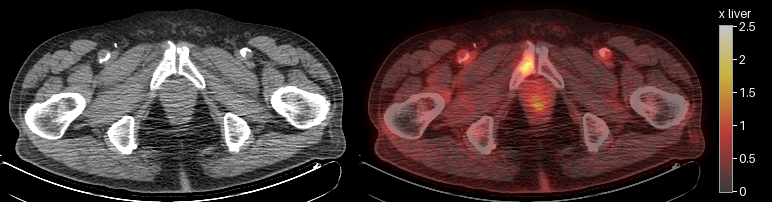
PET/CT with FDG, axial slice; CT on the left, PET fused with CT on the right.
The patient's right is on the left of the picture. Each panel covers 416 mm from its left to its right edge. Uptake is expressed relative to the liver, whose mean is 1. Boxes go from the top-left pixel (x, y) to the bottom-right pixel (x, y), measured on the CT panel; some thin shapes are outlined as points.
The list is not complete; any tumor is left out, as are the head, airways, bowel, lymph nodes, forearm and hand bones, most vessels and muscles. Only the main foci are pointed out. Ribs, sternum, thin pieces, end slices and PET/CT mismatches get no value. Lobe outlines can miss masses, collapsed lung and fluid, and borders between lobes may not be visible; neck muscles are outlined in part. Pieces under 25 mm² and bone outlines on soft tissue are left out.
The slice passes through the pelvis.
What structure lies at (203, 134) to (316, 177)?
Left gluteus maximus, mean uptake 0.3 times the liver's.
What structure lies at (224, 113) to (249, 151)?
Left ischium, mean uptake 0.4 times the liver's.
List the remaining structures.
Right ischium: (108, 116) to (135, 153); mean uptake 0.5 times the liver's
Right iliopsoas: (69, 65) to (91, 89); mean uptake 0.4 times the liver's
Left iliopsoas: (263, 66) to (282, 86); mean uptake 0.3 times the liver's
Left pubic bone: (177, 47) to (204, 89); mean uptake 0.5 times the liver's
Right pubic bone: (151, 42) to (175, 89); mean uptake 1.4 times the liver's
Right femur: (26, 92) to (86, 139); mean uptake 0.3 times the liver's
Right femoral artery: (100, 52) to (107, 59)
Left femur: (271, 86) to (328, 128); mean uptake 0.3 times the liver's
Right gluteus maximus: (39, 139) to (157, 180); mean uptake 0.3 times the liver's